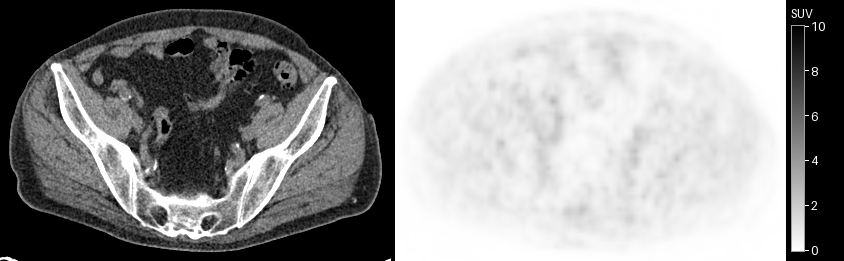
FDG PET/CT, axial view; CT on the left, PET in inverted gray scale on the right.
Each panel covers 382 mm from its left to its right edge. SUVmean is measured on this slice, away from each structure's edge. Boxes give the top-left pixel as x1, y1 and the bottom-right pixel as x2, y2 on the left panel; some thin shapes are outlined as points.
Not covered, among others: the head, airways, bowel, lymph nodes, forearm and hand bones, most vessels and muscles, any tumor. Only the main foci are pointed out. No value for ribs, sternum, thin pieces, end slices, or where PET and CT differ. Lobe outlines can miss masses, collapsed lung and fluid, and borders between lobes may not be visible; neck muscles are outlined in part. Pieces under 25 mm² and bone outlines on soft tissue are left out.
Pelvic level.
The left iliac artery is at x1=258 y1=94 x2=267 y2=104. Right iliac artery at x1=119 y1=88 x2=130 y2=100. The left iliac vein is at x1=242 y1=125 x2=254 y2=140. Right iliac vein: x1=131 y1=114 x2=143 y2=130. Left gluteus maximus, outline 336,185 347,187 346,197 338,203 287,218 258,234 242,234 248,225 282,202 317,195, mean SUV 0.7. Right gluteus maximus outline 36,162 46,165 71,184 126,211 132,223 127,226 111,223 48,194 34,169: mean SUV 0.7. Left gluteus medius x1=284 y1=108 x2=361 y2=192: mean SUV 1.0. Right gluteus medius outline 30,101 35,102 41,118 57,137 100,174 97,184 74,180 48,166 39,157 28,140 25,127 25,108: mean SUV 0.9. The left gluteus minimus is at outline 333,90 340,91 347,102 334,137 311,160 295,166 299,154 324,130 328,120 328,98, mean SUV 0.8. The right gluteus minimus is at outline 47,78 52,82 58,112 83,142 87,155 71,146 42,110 41,87, mean SUV 0.7. Left iliopsoas muscle, x1=251 y1=79 x2=320 y2=147, mean SUV 0.9. Right iliopsoas muscle, x1=71 y1=74 x2=130 y2=137, mean SUV 1.0. Left iliac bone outline 328,77 334,77 336,82 328,95 321,134 290,164 270,200 240,226 243,198 251,183 255,156 278,146 294,131: mean SUV 1.1. Right iliac bone, outline 53,63 61,67 90,120 124,146 133,181 132,200 127,208 120,206 106,185 93,153 63,120 51,69, mean SUV 1.0. Sacrum outline 126,149 138,163 142,182 148,189 162,196 183,199 202,195 212,199 224,198 231,191 232,176 253,160 253,171 239,209 239,225 225,234 198,238 181,232 166,235 143,226 133,215 134,179 126,159: mean SUV 1.1.